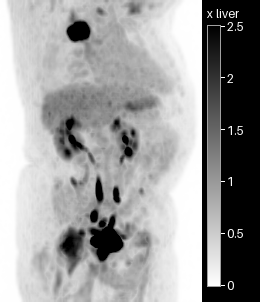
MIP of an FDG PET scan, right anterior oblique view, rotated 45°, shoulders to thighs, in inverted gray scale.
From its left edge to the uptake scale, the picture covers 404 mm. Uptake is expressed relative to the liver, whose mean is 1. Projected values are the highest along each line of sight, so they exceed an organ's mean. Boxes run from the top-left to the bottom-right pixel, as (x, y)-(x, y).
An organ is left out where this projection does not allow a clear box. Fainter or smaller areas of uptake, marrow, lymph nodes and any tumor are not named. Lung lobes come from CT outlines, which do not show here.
From top to bottom:
Heart: (97, 51)-(175, 100); peak uptake 1.1 times the liver's mean
Liver: (37, 81)-(157, 140); projected value about 1.1 x the liver's mean
Right kidney: (47, 107)-(86, 165); peak above 2.5 times the liver's mean, the top of the scale
Left kidney: (103, 111)-(142, 167); peak above 2.5 times the liver's mean, the top of the scale
Urinary bladder: (87, 226)-(127, 262); peak above 2.5 times the liver's mean, the top of the scale
An area of increased uptake lies in the right lung field, in or next to the right upper lobe, covering (66, 14)-(92, 42); peak above 2.5 times the liver's mean, the top of the scale. There is a focus of increased uptake at the level of the lower neck or upper chest, 12 cm left of the midline (peak uptake 1.7 times the liver's mean), at (129, 1)-(139, 12).
Further increased uptake at (95, 176)-(103, 202), (89, 209)-(98, 222) and (88, 226)-(101, 235) (brightest of these: peak above 2.5 times the liver's mean, the top of the scale) lies outside the named organs, though on this projection it may overlap them. There is also increased uptake at (59, 231)-(82, 257), (112, 186)-(120, 202) and (107, 214)-(115, 228) on this projection (brightest of these: peak above 2.5 times the liver's mean, the top of the scale).